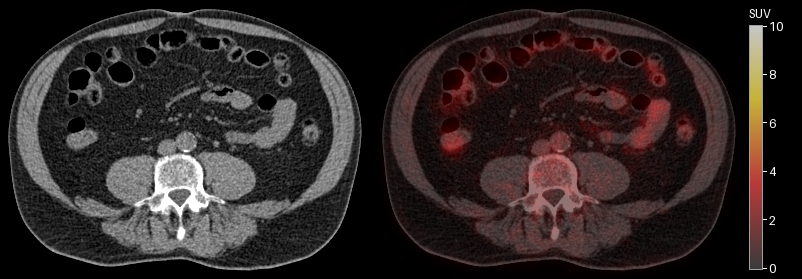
[18F]FDG PET/CT, axial slice; CT on the left, PET fused with CT on the right.
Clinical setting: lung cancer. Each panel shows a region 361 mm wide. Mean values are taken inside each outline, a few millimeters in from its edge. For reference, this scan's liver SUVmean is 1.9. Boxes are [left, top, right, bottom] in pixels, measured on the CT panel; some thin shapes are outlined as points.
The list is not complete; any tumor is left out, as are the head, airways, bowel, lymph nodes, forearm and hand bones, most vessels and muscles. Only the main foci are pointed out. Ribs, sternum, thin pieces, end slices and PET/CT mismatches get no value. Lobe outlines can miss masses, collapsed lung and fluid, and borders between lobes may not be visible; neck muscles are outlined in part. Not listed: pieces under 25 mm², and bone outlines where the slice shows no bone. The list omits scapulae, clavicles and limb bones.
Abdomen.
| Structure | Location | Uptake |
|---|---|---|
| aorta | [175, 131, 195, 150] | mean SUV 1.6, below the liver |
| IVC | [159, 139, 174, 155] | - |
| left paraspinal muscles | [188, 210, 253, 254] | mean SUV 0.6 |
| right paraspinal muscles | [105, 214, 174, 250] | mean SUV 0.7 |
| left psoas muscle | [200, 151, 253, 196] | mean SUV 0.8 |
| right psoas muscle | [109, 156, 149, 200] | mean SUV 0.6 |
| vertebrae (parts of two levels) | outline 174,155 193,158 201,166 201,184 205,193 224,202 211,201 205,207 188,202 182,208 181,221 177,209 171,204 156,211 147,204 135,205 154,193 155,166 and [189, 205, 197, 210] and [162, 208, 167, 213] and [178, 229, 184, 237] | mean SUV 1.6 |